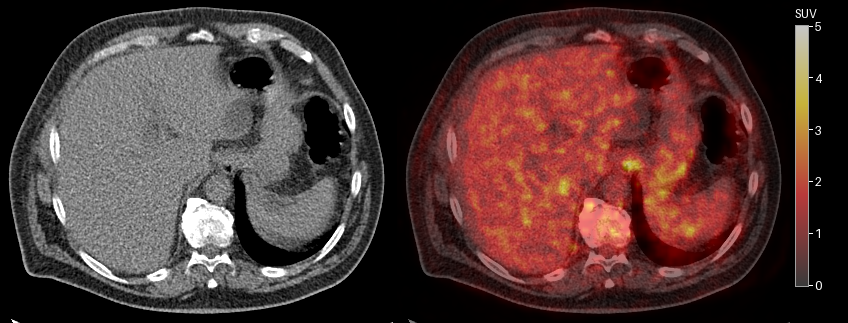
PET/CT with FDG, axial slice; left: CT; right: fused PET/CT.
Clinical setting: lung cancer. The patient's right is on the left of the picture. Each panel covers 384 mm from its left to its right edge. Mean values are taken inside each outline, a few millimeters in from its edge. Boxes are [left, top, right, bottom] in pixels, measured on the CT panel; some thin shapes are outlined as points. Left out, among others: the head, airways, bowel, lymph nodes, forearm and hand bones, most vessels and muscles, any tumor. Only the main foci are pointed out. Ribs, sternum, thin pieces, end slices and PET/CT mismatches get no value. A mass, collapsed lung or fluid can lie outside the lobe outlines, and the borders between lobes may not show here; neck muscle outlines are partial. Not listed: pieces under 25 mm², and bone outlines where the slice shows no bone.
Level of the lung bases and upper abdomen.
On this slice:
- Liver: [60, 44, 251, 271]; mean SUV 1.7
- Lower lobe of the left lung: outline 240,192 238,212 242,215 238,217 242,229 247,223 245,227 250,227 262,242 287,253 303,254 321,246 290,263 268,264 252,257 237,231 235,205 236,193 and [235, 183, 242, 190]
- Spleen: [248, 178, 335, 245]; mean SUV 1.8
- Stomach with its contents: [225, 55, 302, 193]; mean SUV 1.4; within 1 cm of its outline or inside it: SUV up to 4.1 here
- Aorta: [205, 175, 233, 202]; mean SUV 1.3
- IVC: [179, 166, 196, 183]; mean SUV 1.5
- Portal or splenic vein: [159, 126, 165, 136]
- Left paraspinal muscles: [217, 266, 261, 288]; mean SUV 0.6
- Right paraspinal muscles: [157, 268, 205, 293]; mean SUV 0.8
- Vertebrae (parts of two levels): [183, 205, 232, 247] and [187, 254, 232, 270] and [209, 279, 215, 287]; mean SUV 1.7
- Right ribs: [51, 134, 59, 162] and [54, 198, 64, 223] and outline 82,252 104,266 115,277 127,282 111,279 104,274 98,273 83,259 and [146, 268, 168, 280]
- Left ribs: [305, 52, 311, 62] and [345, 104, 355, 131] and [351, 172, 359, 196] and [314, 226, 342, 262] and [260, 268, 284, 276]